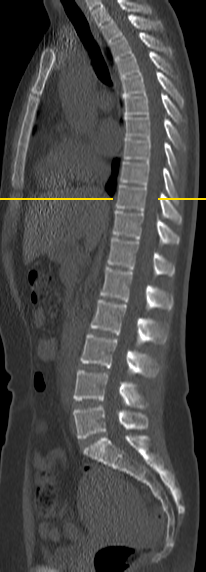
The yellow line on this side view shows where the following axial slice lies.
The line runs through the body of T10.
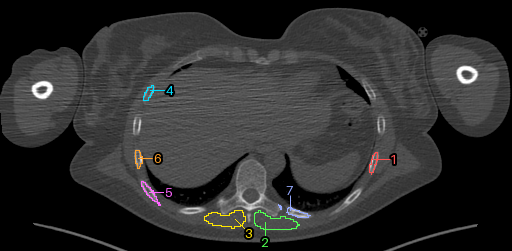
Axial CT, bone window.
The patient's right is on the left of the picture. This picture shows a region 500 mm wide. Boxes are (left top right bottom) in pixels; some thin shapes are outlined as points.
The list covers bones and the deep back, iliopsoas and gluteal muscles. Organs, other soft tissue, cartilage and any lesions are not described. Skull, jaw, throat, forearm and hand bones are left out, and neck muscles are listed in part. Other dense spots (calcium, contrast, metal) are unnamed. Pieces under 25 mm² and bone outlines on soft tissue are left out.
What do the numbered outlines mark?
1: left rib 8
2: left paraspinal muscles
3: right paraspinal muscles
4: right rib 6
5: right rib 9
6: right rib 8
7: left rib 10
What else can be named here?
T10: (220 159 279 215)
Left rib 6: (363 81 374 101)
Left rib 7: (377 116 384 134)
Left rib 9: (331 189 360 214)
Right rib 5: (174 52 200 68)
Right rib 7: (134 118 140 135)
Right rib 10: (180 207 205 214)
Sternum: (257 59 267 63)
Left humerus: (455 65 478 84)
Right humerus: (30 80 53 99)